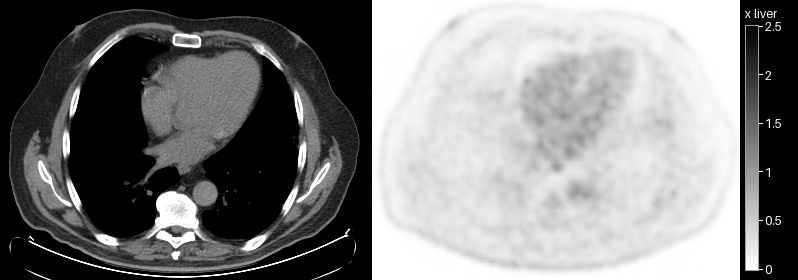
18F-FDG PET/CT, transverse slice; left: CT; right: PET, darker meaning more uptake.
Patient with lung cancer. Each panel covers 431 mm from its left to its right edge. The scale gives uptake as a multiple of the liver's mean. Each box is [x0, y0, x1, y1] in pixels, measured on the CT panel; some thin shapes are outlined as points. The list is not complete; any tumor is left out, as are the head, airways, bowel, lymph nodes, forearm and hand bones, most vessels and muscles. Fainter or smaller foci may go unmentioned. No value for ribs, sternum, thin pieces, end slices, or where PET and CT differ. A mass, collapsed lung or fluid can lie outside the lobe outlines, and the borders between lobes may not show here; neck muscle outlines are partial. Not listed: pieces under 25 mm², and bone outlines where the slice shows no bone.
The slice passes through the chest.
Left lower lobe [203, 144, 296, 238]: mean uptake 0.3 times the liver's. The right lower lobe is at [70, 117, 155, 234] and [145, 168, 177, 198], mean uptake 0.3 times the liver's. Right middle lobe, [75, 37, 165, 161] and [137, 151, 141, 156], mean uptake 0.2 times the liver's. The left upper lobe is at [245, 59, 295, 136] and outline 242,128 244,128 243,133 245,133 245,135 241,146 252,146 236,148 231,151 223,150 and [268, 143, 280, 145], mean uptake 0.3 times the liver's. Myocardium, outline 232,54 245,55 255,63 258,86 242,125 230,136 219,138 217,136 234,121 245,99 250,84 246,66 240,62 229,64 219,75 209,99 202,104 193,104 192,101 214,68, mean uptake 0.5 times the liver's. Left atrium [160, 123, 216, 164]: mean uptake 0.8 times the liver's. Right atrium [141, 83, 173, 134]: mean uptake 0.7 times the liver's. Left ventricle, [191, 63, 249, 135], mean uptake 0.7 times the liver's. Right ventricle, [163, 56, 224, 103], mean uptake 0.7 times the liver's. Aorta, [192, 180, 217, 205], mean uptake 0.8 times the liver's. The left deep back muscles are at [181, 244, 222, 259], mean uptake 0.3 times the liver's. Right deep back muscles [132, 242, 170, 257]: mean uptake 0.4 times the liver's. Left scapula: outline 327,163 329,165 322,179 303,199 298,201 298,199 309,190 319,171. Right scapula: outline 40,161 50,176 56,193 70,205 61,201 50,184 41,177 38,167. Sternum at [172, 33, 200, 47]. The vertebrae (parts of two levels) are at [160, 193, 194, 227] and [157, 234, 194, 247] and [172, 251, 178, 258]. Right ribs at [89, 41, 114, 66] and [70, 89, 78, 117] and [63, 132, 69, 158] and [67, 182, 80, 211] and [149, 220, 159, 236] and [97, 235, 118, 244]. Left ribs: [261, 51, 282, 69] and [295, 92, 302, 125] and [298, 145, 305, 170] and [283, 187, 297, 214] and [194, 222, 200, 235] and [240, 235, 266, 250].